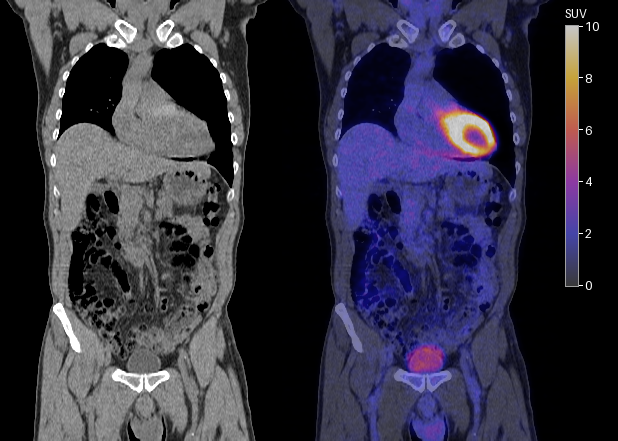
18F-FDG PET/CT, coronal slice; left: CT; right: fused PET/CT.
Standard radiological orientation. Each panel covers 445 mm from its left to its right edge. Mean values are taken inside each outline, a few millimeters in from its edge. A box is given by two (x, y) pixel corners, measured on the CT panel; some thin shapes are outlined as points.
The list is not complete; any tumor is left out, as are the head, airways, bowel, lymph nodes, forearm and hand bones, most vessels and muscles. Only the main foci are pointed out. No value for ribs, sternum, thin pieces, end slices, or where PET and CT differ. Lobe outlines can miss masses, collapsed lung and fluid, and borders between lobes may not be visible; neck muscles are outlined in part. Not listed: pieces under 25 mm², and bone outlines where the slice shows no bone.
The plane lies in the middle of the trunk.
[{"structure": "urinary bladder", "location": "(126, 349)-(160, 372)", "uptake": "peak SUV 5.7 in this picture"}, {"structure": "gallbladder", "location": "(91, 184)-(102, 190)"}, {"structure": "liver", "location": "outline (75, 124) (98, 126) (115, 143) (148, 156) (174, 161) (203, 161) (209, 169) (209, 175) (203, 168) (197, 168) (191, 164) (180, 164) (175, 168) (164, 170) (161, 174) (152, 175) (142, 181) (125, 181) (123, 179) (123, 170) (115, 170) (110, 174) (95, 177) (90, 186) (91, 190) (83, 201) (80, 219) (74, 228) (65, 230) (60, 220) (60, 190) (56, 175) (56, 143) (60, 135)", "uptake": "SUVmean about 2.1"}, {"structure": "left lower lobe", "location": "outline (229, 146) (232, 169) (231, 185) (218, 167) (208, 160) (214, 154) (218, 158) (228, 158)"}, {"structure": "right middle lobe", "location": "(59, 90)-(121, 132)", "uptake": "SUVmean about 0.6"}, {"structure": "left upper lobe", "location": "(152, 45)-(231, 145)", "uptake": "SUVmean about 0.2"}, {"structure": "right upper lobe", "location": "(64, 43)-(127, 95)", "uptake": "SUVmean about 0.5"}, {"structure": "pancreas", "location": "(117, 191)-(142, 232) and (158, 191)-(172, 217)", "uptake": "SUVmean about 2.0"}, {"structure": "stomach", "location": "(163, 165)-(207, 205)", "uptake": "SUVmean about 1.3"}, {"structure": "myocardium", "location": "outline (171, 109) (189, 111) (206, 120) (215, 141) (213, 151) (210, 153) (197, 153) (196, 155) (176, 155) (166, 151) (161, 140) (159, 116) (164, 111) (170, 111)", "uptake": "SUVmean about 7.9"}, {"structure": "right atrium", "location": "(111, 99)-(148, 147)", "uptake": "SUVmean about 1.9"}, {"structure": "left ventricle", "location": "(172, 116)-(210, 151)", "uptake": "SUVmean about 7.7"}, {"structure": "right ventricle", "location": "(137, 98)-(176, 153)", "uptake": "SUVmean about 2.3"}, {"structure": "aorta", "location": "(122, 54)-(152, 113)", "uptake": "SUVmean about 1.7"}, {"structure": "left external iliac or femoral artery", "location": "(178, 349)-(187, 359)"}, {"structure": "left femoral artery", "location": "(191, 379)-(196, 387)"}, {"structure": "right external iliac or femoral artery", "location": "(105, 343)-(110, 350)"}, {"structure": "left external iliac or femoral vein", "location": "(177, 355)-(189, 386)", "uptake": "SUVmean about 1.4"}, {"structure": "right external iliac or femoral vein", "location": "(104, 351)-(110, 365)"}, {"structure": "portal and splenic vein", "location": "(109, 171)-(123, 181) and (120, 186)-(133, 194) and (155, 210)-(160, 217)"}, {"structure": "pulmonary artery", "location": "(143, 79)-(165, 98)", "uptake": "SUVmean about 1.6"}, {"structure": "right gluteus minimus", "location": "(56, 321)-(63, 344)"}, {"structure": "left iliopsoas", "location": "(189, 317)-(219, 386)", "uptake": "SUVmean about 0.6"}, {"structure": "right iliopsoas", "location": "(68, 317)-(102, 399)", "uptake": "SUVmean about 0.7"}, {"structure": "left pubic bone", "location": "(144, 370)-(168, 391)", "uptake": "SUVmean about 1.9"}, {"structure": "right pubic bone", "location": "(112, 368)-(142, 391)", "uptake": "SUVmean about 1.8"}, {"structure": "right ilium", "location": "outline (56, 302) (60, 302) (69, 321) (71, 331) (79, 345) (79, 352) (72, 348) (70, 338) (59, 317) (54, 312) (53, 306)", "uptake": "SUVmean about 1.0"}, {"structure": "left clavicle", "location": "(156, 21)-(173, 42)", "uptake": "SUVmean about 1.8"}, {"structure": "right clavicle", "location": "(115, 19)-(135, 42)", "uptake": "SUVmean about 1.4"}, {"structure": "right ribs", "location": "(105, 36)-(121, 46) and (86, 43)-(91, 52) and (71, 56)-(77, 65) and (63, 71)-(67, 80) and (59, 88)-(64, 97) and (56, 109)-(60, 119) and (53, 129)-(57, 138) and (51, 154)-(55, 164) and (54, 186)-(58, 194)"}, {"structure": "left ribs", "location": "(174, 34)-(182, 46) and (195, 45)-(201, 52) and (210, 58)-(215, 67) and (220, 73)-(224, 82) and (225, 90)-(229, 100) and (227, 113)-(232, 123) and (232, 133)-(236, 143) and (233, 161)-(237, 174) and (227, 190)-(232, 198)"}]